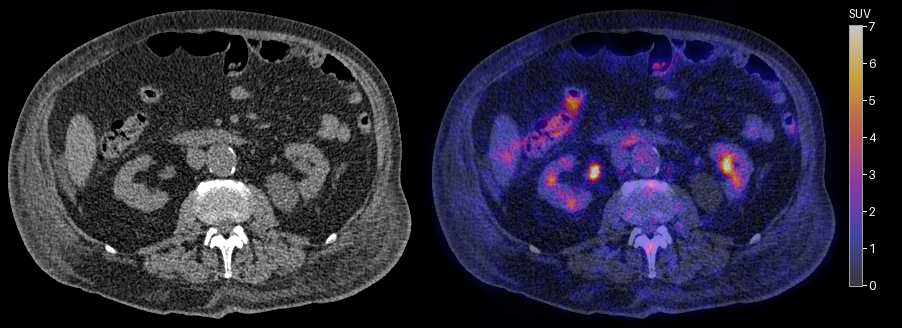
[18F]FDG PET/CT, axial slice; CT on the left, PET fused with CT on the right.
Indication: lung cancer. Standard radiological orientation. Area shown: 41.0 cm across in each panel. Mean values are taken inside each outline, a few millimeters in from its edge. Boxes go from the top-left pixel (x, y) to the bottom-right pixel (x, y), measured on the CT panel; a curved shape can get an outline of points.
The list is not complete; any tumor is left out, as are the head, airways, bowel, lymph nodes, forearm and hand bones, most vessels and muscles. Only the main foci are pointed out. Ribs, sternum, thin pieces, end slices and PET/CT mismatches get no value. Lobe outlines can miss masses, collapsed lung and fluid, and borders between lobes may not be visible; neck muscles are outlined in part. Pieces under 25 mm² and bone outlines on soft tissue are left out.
The slice passes through the abdomen.
Outlined structures:
- Left kidney: (285, 143) to (329, 198); SUVmean about 2.6
- Right kidney: (113, 156) to (167, 211); SUVmean about 2.4
- Liver: (64, 114) to (95, 185)
- Aorta: (207, 145) to (237, 175); SUVmean about 1.9
- Inferior vena cava: (187, 148) to (204, 168); SUVmean about 1.6
- Left deep back muscles: (235, 240) to (300, 284); SUVmean about 0.8
- Right deep back muscles: (148, 248) to (220, 281); SUVmean about 0.7
- Left psoas: (253, 189) to (275, 227); SUVmean about 1.0
- Right psoas: (178, 197) to (194, 232); SUVmean about 0.9
- Vertebrae (parts of two levels): (196, 180) to (247, 195) and (233, 225) to (247, 242) and (204, 228) to (215, 244) and outline (215, 236) (223, 237) (225, 240) (233, 236) (240, 239) (241, 247) (235, 245) (230, 251) (230, 276) (225, 276) (225, 262) (221, 248) (210, 245) (211, 239); SUVmean about 2.4
- Right rib: (105, 245) to (113, 252)
- Left rib: (327, 234) to (335, 242)
On PET there is increased uptake at (298, 156) to (307, 173), in or next to the left kidney (peak over SUV 7, where the scale ends).
There is increased uptake outside the named organs at (144, 101) to (153, 108) (peak SUV 5.4 in this picture). Uptake is also increased at (166, 165) to (175, 179) (peak over SUV 7, where the scale ends).